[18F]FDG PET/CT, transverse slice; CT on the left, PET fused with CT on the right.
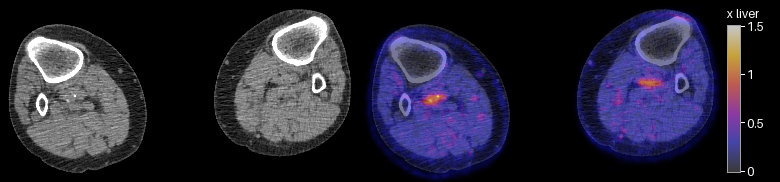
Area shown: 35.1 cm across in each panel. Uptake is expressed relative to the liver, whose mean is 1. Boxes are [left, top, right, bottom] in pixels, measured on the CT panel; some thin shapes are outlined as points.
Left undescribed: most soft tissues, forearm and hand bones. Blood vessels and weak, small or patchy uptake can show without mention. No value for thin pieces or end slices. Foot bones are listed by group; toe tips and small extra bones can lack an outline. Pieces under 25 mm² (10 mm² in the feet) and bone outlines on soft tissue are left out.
Lower legs.
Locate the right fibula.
At [36, 94, 47, 115].
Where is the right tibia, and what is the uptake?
At [27, 37, 82, 83]; mean uptake 0.1 times the liver's.
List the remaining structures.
Left tibia: [272, 16, 326, 65]; mean uptake 0.1 times the liver's
Left fibula: [312, 73, 325, 92]